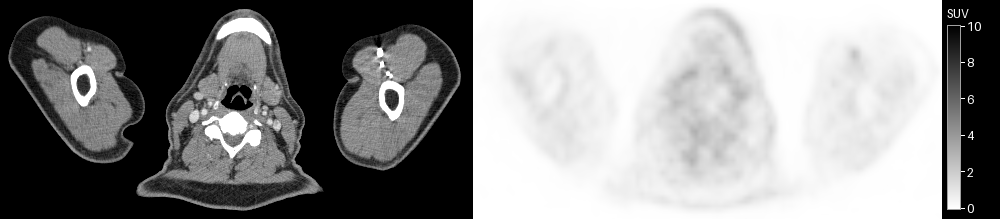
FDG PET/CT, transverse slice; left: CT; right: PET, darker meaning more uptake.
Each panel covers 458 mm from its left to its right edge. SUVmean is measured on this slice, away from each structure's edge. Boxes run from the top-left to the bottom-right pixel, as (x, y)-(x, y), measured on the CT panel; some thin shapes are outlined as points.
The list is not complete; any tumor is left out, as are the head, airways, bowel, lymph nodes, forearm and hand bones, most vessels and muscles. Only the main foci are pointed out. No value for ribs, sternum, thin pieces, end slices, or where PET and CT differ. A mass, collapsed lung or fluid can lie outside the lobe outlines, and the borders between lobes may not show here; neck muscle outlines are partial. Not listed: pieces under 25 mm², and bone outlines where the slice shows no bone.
Level of the middle cervical spine.
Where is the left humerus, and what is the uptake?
At (379, 77)-(403, 120); mean SUV 0.4.
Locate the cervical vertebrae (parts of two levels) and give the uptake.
At (203, 113)-(246, 133) and (253, 120)-(260, 125) and outline (212, 126) (219, 128) (223, 141) (232, 148) (240, 145) (252, 129) (259, 129) (260, 139) (255, 145) (248, 141) (244, 142) (232, 156) (218, 138) (218, 134) (213, 132); mean SUV 2.2.
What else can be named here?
Right humerus: (71, 65)-(95, 107); mean SUV 0.7